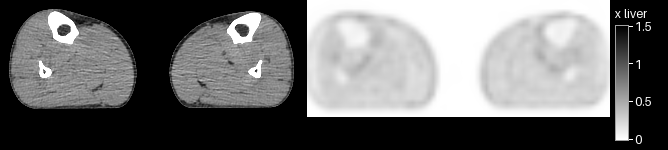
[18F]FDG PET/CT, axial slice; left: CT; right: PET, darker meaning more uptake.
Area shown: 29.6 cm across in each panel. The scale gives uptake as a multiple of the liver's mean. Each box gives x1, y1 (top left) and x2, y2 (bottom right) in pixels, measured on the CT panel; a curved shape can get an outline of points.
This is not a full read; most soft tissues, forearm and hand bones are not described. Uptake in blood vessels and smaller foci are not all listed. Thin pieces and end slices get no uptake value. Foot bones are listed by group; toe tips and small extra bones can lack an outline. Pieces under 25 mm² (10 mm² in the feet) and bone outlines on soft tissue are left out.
The slice passes through the lower legs.
Left fibula: x1=249 y1=60 x2=261 y2=77. Right fibula at x1=39 y1=61 x2=51 y2=77. Left tibia x1=227 y1=12 x2=260 y2=43: about 0.2 x liver. Right tibia, x1=48 y1=11 x2=78 y2=44, about 0.3 x liver.